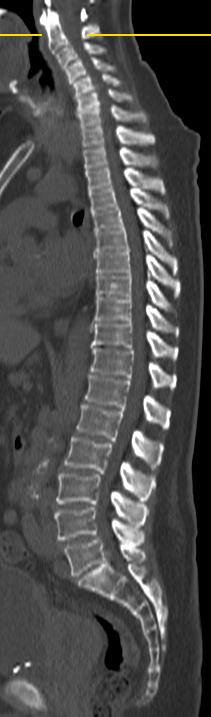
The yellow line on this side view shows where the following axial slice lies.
The slice is at C2.
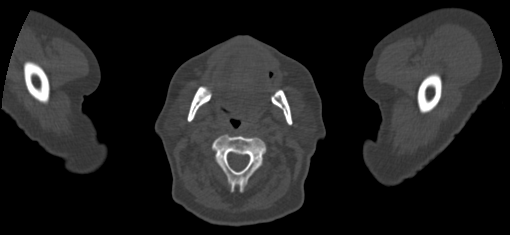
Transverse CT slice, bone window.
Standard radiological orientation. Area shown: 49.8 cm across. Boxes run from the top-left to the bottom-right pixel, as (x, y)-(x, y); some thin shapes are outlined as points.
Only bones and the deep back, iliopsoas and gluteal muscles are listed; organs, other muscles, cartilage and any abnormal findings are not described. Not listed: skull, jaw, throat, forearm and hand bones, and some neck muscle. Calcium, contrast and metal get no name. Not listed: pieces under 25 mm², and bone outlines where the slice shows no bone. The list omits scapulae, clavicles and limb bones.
Anatomy:
- C2: (212, 136)-(264, 192)